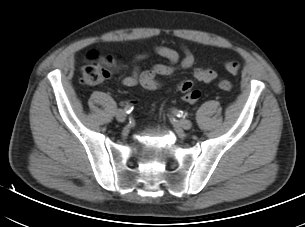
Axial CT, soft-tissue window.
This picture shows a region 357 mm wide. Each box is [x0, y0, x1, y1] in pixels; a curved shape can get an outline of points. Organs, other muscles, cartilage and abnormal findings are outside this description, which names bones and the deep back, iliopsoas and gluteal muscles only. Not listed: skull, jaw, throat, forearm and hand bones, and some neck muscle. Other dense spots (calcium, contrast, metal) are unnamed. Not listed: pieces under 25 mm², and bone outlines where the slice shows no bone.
The slice passes through the pelvis.
[{"structure": "left ilium", "location": "outline 252,80 261,82 263,88 255,102 248,127 220,156 203,187 196,193 189,193 189,180 201,153 201,144 226,134 234,126 250,100"}, {"structure": "right ilium", "location": "outline 55,70 60,73 61,87 75,116 85,127 104,138 103,145 113,178 112,186 108,189 97,181 84,145 60,114 53,87 47,77"}, {"structure": "sacrum", "location": "[106, 140, 199, 196] and [136, 134, 174, 148]"}, {"structure": "right deep back muscles", "location": "[124, 192, 144, 201]"}, {"structure": "left gluteus maximus", "location": "[190, 168, 273, 206]"}, {"structure": "right gluteus maximus", "location": "[29, 152, 108, 200]"}, {"structure": "left gluteus medius", "location": "outline 270,103 275,105 279,115 278,135 271,154 252,167 215,181 213,176 219,164 259,127 265,107"}, {"structure": "right gluteus medius", "location": "[30, 97, 88, 170]"}, {"structure": "left gluteus minimus", "location": "outline 261,97 265,103 263,112 257,125 247,133 256,105"}, {"structure": "right gluteus minimus", "location": "outline 46,86 50,88 56,107 68,130 62,127 53,117 44,93"}, {"structure": "left iliopsoas", "location": "[195, 87, 250, 138]"}, {"structure": "right iliopsoas", "location": "[63, 84, 116, 130]"}]